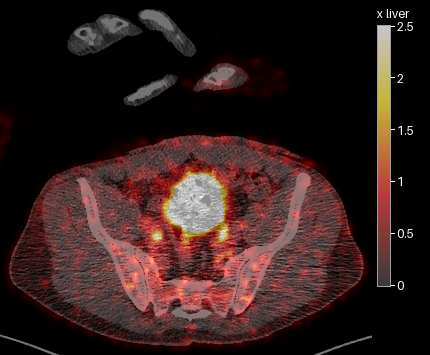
[18F]FDG PET/CT, axial slice; fused image.
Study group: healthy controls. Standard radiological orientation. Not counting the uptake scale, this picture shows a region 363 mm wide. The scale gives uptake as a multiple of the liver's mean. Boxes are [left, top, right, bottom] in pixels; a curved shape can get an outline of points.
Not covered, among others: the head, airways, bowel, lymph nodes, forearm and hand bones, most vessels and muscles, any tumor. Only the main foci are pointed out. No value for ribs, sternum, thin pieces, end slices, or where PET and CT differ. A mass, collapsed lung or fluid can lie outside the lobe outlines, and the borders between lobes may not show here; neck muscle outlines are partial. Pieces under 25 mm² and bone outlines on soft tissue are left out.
The slice passes through the pelvis.
[{"structure": "left iliac artery", "location": "[234, 220, 241, 229]"}, {"structure": "right iliac artery", "location": "[143, 217, 153, 227]"}, {"structure": "left iliac vein", "location": "[223, 226, 239, 242]"}, {"structure": "right iliac vein", "location": "[146, 225, 161, 241]"}, {"structure": "left deep back muscles", "location": "[202, 317, 222, 329]"}, {"structure": "right deep back muscles", "location": "[159, 314, 185, 327]", "uptake": "mean uptake 0.3 times the liver's"}, {"structure": "left gluteus maximus", "location": "outline 319,266 324,268 325,276 315,295 259,326 251,329 237,327 237,322 263,296 298,282", "uptake": "mean uptake 0.2 times the liver's"}, {"structure": "right gluteus maximus", "location": "outline 55,259 97,287 131,303 150,322 150,329 131,329 71,301 55,282", "uptake": "mean uptake 0.2 times the liver's"}, {"structure": "left gluteus medius", "location": "outline 325,194 335,200 338,210 338,227 330,247 298,273 268,286 266,282 279,260 301,243 316,225", "uptake": "mean uptake 0.3 times the liver's"}, {"structure": "right gluteus medius", "location": "outline 52,191 59,191 64,196 68,221 77,238 113,268 116,282 111,286 55,258 45,224 45,200", "uptake": "mean uptake 0.2 times the liver's"}, {"structure": "left gluteus minimus", "location": "[289, 185, 321, 247]", "uptake": "mean uptake 0.3 times the liver's"}, {"structure": "right gluteus minimus", "location": "outline 69,185 77,188 88,230 102,252 75,230 66,198", "uptake": "mean uptake 0.2 times the liver's"}, {"structure": "left iliopsoas", "location": "[242, 179, 296, 244]", "uptake": "mean uptake 0.3 times the liver's"}, {"structure": "right iliopsoas", "location": "[91, 179, 141, 238]", "uptake": "mean uptake 0.3 times the liver's"}, {"structure": "left ilium", "location": "outline 300,173 307,174 310,182 302,196 295,235 273,254 253,298 244,310 235,313 235,294 240,271 246,262 245,251 251,246 264,245 279,235 296,196", "uptake": "mean uptake 0.5 times the liver's"}, {"structure": "right ilium", "location": "outline 78,179 85,179 90,186 99,219 108,232 133,246 147,291 147,304 142,310 126,293 111,254 91,232", "uptake": "mean uptake 0.5 times the liver's"}, {"structure": "sacrum", "location": "[137, 253, 245, 321]", "uptake": "mean uptake 0.6 times the liver's"}]
Focal uptake at the edge of the left iliac vein, at [219, 227, 225, 239]: peak over 2.5 x liver, where the scale ends.
There is increased uptake at [166, 174, 224, 233] (peak over 2.5 x liver, where the scale ends).